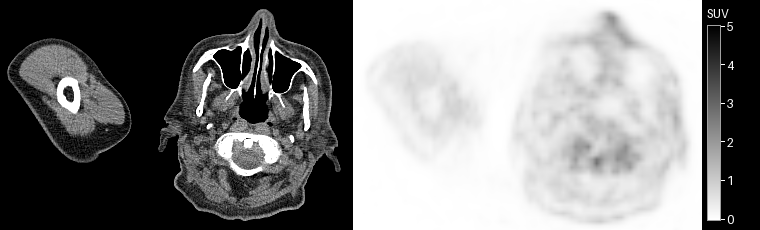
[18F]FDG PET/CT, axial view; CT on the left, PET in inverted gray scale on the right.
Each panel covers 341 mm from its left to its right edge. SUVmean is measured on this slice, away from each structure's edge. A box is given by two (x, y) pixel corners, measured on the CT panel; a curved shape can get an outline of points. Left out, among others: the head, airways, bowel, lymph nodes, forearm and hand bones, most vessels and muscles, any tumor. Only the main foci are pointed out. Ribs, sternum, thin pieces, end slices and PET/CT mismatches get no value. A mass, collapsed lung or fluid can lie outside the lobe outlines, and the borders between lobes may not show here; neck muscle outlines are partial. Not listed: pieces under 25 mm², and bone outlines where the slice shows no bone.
Level of the upper cervical spine.
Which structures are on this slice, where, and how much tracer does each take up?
The right humerus is at (57, 76)-(80, 113), SUVmean 0.5. The cervical vertebrae (parts of two levels) are at outline (226, 133) (268, 136) (277, 142) (277, 160) (272, 163) (266, 160) (269, 144) (262, 137) (255, 140) (251, 137) (233, 137) (231, 154) (223, 157) (218, 152) (216, 142) and (244, 139)-(252, 146) and (230, 162)-(262, 175).